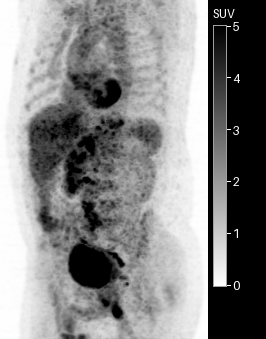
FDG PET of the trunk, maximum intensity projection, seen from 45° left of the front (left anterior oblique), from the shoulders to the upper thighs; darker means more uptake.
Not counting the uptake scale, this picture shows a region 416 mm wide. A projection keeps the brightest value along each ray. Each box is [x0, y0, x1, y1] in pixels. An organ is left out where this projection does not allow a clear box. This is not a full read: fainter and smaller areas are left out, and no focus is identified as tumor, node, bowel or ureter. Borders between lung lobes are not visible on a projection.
Organs that stand out:
- Heart: [57, 68, 123, 114]; peak above SUV 5, the top of the scale
- Liver: [24, 104, 99, 192]; projected value about SUV 3.7
- Spleen: [126, 115, 164, 159]; projected value about SUV 2.9
- Right kidney: [58, 131, 101, 201]; peak above SUV 5, the top of the scale
- Urinary bladder: [67, 244, 125, 291]; peak above SUV 5, the top of the scale
A focus of increased uptake lies over the aorta, at [82, 176, 91, 183]; peak above SUV 5, the top of the scale. Focal uptake over the aorta, at [89, 180, 95, 185]: peak above SUV 5, the top of the scale.
Further areas of uptake project over the abdomen or pelvis at [81, 200, 103, 231], [111, 301, 123, 318], [100, 298, 110, 306] and [80, 238, 88, 244]; brightest of these: peak above SUV 5, the top of the scale.